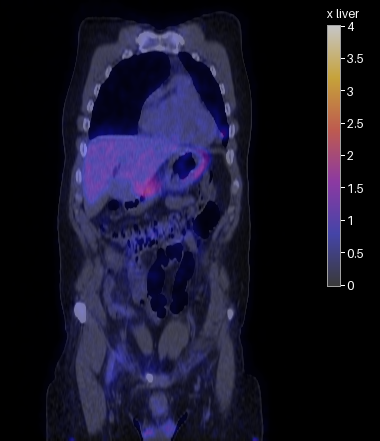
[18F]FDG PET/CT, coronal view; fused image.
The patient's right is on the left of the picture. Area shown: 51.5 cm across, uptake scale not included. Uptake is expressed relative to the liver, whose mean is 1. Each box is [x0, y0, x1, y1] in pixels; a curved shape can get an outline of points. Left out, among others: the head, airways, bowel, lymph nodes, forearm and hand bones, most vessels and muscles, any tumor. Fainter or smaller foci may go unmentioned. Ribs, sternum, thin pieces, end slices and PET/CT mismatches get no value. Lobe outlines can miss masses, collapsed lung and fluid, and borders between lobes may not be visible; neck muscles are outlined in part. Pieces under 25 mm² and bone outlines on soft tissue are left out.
The plane lies in the front part of the trunk.
Liver [82, 134, 187, 218]: mean uptake on this slice 0.9 times the whole liver's mean. Right middle lobe, [89, 94, 147, 137], mean uptake 0.2 times the liver's. The left upper lobe is at outline 179,53 188,53 195,63 201,63 202,66 210,69 210,74 213,75 213,80 218,84 221,94 228,130 226,127 218,127 211,109 201,96 198,88 195,87 193,75 190,74 189,69 182,62 and [223, 134, 227, 143], mean uptake 0.3 times the liver's. The right upper lobe is at [98, 53, 169, 96], mean uptake 0.2 times the liver's. The stomach is at [165, 150, 204, 190] and [124, 188, 154, 215], mean uptake 0.6 times the liver's. The myocardium is at [179, 106, 216, 146], mean uptake 0.5 times the liver's. The right atrium is at [139, 91, 160, 124], mean uptake 0.5 times the liver's. The left ventricle is at [188, 113, 211, 143], mean uptake 0.5 times the liver's. Right ventricle [146, 78, 199, 143]: mean uptake 0.6 times the liver's. Right external iliac or femoral artery at [107, 353, 114, 381]. Right iliopsoas [83, 322, 106, 371]: mean uptake 0.2 times the liver's. Left ilium: [228, 310, 232, 318]. The right ilium is at [75, 303, 85, 321], mean uptake 0.5 times the liver's. The right pubic bone near the pubic tubercle is at [146, 375, 151, 381]. The sternum is at [139, 31, 179, 52]. Right ribs at [123, 50, 130, 58] and [105, 66, 110, 77] and [94, 84, 99, 96] and [87, 100, 93, 112] and [83, 119, 89, 130] and [80, 144, 85, 155] and [76, 169, 80, 184]. The left ribs are at [192, 53, 198, 62] and [211, 66, 215, 74] and [220, 84, 224, 93] and [225, 103, 229, 115] and [229, 125, 233, 137] and [227, 150, 232, 165] and [234, 181, 237, 184].